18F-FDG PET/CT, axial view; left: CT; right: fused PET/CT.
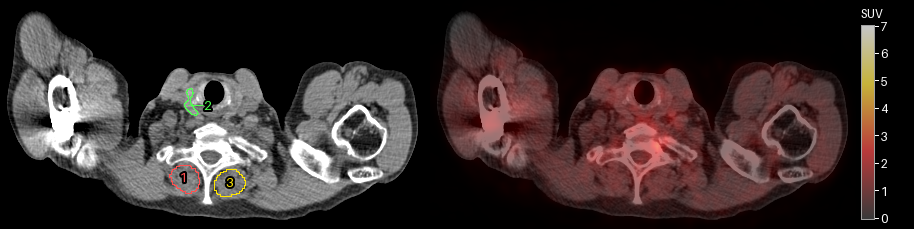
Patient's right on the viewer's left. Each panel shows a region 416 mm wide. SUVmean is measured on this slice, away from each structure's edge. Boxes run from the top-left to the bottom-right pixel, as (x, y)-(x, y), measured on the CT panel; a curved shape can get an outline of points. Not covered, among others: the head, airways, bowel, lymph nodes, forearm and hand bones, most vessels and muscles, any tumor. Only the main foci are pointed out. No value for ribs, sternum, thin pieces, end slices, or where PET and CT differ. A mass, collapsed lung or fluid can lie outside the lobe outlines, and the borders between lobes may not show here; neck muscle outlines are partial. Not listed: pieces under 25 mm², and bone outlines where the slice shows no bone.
Lower neck and top of the chest.
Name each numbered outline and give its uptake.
1: right deep back muscles, SUVmean 1.1
2: right thyroid lobe
3: left deep back muscles, SUVmean 1.0
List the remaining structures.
Left thyroid lobe: (234, 91)-(241, 105) and (229, 108)-(235, 114)
Left clavicle: (290, 139)-(337, 181); SUVmean 0.7
Right clavicle: (78, 145)-(97, 165)
Left humerus: (333, 104)-(386, 161); SUVmean 0.4
Right humerus: (48, 75)-(81, 141); SUVmean 1.0
Left scapula: (349, 166)-(380, 182); SUVmean 0.5
Right scapula: (54, 137)-(80, 155); SUVmean 0.6
Vertebrae (parts of two levels): (194, 123)-(225, 137) and outline (196, 142) (225, 142) (232, 151) (250, 162) (248, 165) (238, 162) (226, 165) (212, 174) (207, 189) (210, 202) (203, 202) (205, 178) (198, 165) (188, 159) (175, 164) (166, 162) (174, 149) (191, 148); SUVmean 1.7
Right rib: (157, 146)-(173, 159)
Left rib: outline (233, 137) (263, 150) (266, 153) (264, 159) (259, 161) (258, 158) (233, 143) (231, 141)